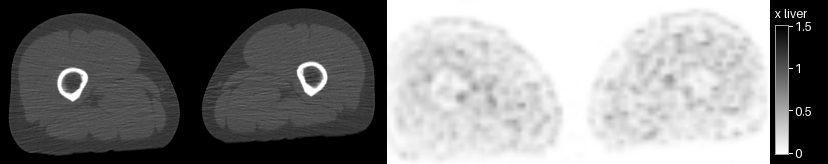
FDG PET/CT, transverse slice (bone window); left: CT; right: PET, darker meaning more uptake.
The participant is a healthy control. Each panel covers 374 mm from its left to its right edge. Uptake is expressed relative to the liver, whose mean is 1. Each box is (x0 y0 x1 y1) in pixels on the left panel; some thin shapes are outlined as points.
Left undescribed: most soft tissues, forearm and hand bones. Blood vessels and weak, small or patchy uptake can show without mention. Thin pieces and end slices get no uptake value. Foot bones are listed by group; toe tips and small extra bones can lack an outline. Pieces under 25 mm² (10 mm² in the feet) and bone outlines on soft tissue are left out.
Thigh level.
Anatomy and uptake:
Left femur: (296 60 327 97); mean uptake 0.1 times the liver's
Right femur: (56 66 88 102); mean uptake 0.2 times the liver's